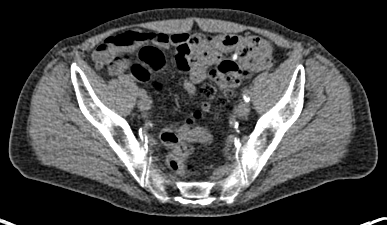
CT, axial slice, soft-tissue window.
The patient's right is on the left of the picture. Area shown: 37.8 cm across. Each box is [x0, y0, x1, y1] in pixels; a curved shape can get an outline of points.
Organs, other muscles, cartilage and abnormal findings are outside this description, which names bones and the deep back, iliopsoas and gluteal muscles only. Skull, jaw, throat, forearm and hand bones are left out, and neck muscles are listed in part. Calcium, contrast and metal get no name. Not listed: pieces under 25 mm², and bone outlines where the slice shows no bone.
Pelvic level.
Left iliac bone: outline 300,64 304,67 301,111 256,176 245,182 243,155 249,136 257,121 282,99. Right iliac bone: outline 74,63 84,73 97,99 121,116 144,150 142,182 132,176 103,133 81,111 71,77. Sacrum: [175, 183, 214, 205] and [220, 163, 244, 202] and [146, 169, 168, 199]. Left gluteus maximus: outline 332,144 342,147 341,156 334,162 288,177 256,196 246,196 275,167. Right gluteus maximus at outline 37,144 46,149 71,150 102,161 144,189 148,199 138,199 108,183 46,162 38,154. The left gluteus medius is at outline 323,67 338,76 347,93 350,112 347,134 338,142 320,143 279,156 292,136 325,106. Right gluteus medius: outline 48,75 54,80 57,108 67,122 89,140 113,153 114,159 87,149 46,148 35,142 31,131 32,107 38,84. The left gluteus minimus is at outline 311,67 321,69 321,103 307,123 288,134 286,130 299,117 308,99. The right gluteus minimus is at outline 60,69 67,72 74,102 99,130 102,140 78,128 61,105 57,89. Left iliopsoas muscle: [251, 50, 299, 109]. Right iliopsoas muscle: [77, 60, 136, 114].